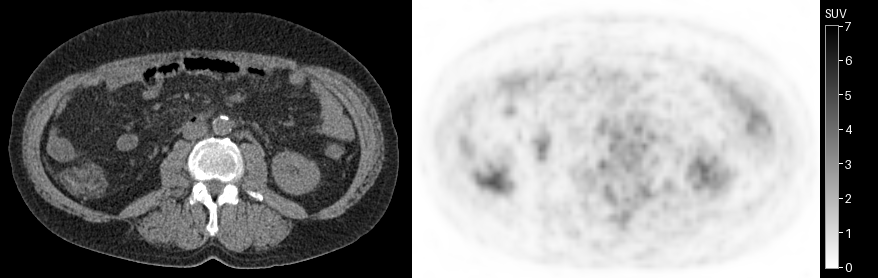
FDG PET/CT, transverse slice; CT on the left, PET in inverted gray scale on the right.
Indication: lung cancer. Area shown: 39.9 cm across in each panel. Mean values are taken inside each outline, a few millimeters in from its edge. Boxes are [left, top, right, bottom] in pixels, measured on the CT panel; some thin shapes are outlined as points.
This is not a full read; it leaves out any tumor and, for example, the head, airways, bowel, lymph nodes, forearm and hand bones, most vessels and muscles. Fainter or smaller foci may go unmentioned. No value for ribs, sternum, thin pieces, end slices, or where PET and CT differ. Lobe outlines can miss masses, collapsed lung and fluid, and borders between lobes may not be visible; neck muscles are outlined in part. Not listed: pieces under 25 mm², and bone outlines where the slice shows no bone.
The slice passes through the abdomen.
Anatomy and uptake:
Left kidney: [272, 150, 320, 194]; SUVmean 2.5
Aorta: [212, 115, 232, 134]; SUVmean 2.1
Inferior vena cava: [184, 123, 207, 138]; SUVmean 2.1
Left deep back muscles: [222, 201, 284, 249]; SUVmean 0.9
Right deep back muscles: [141, 201, 204, 246]; SUVmean 0.8
Left psoas: [242, 144, 266, 188]; SUVmean 1.0
Right psoas: [161, 141, 187, 186]; SUVmean 1.3
Vertebrae (parts of two levels): [188, 138, 241, 180] and [190, 183, 204, 203] and [224, 184, 238, 203] and outline 202,190 209,195 215,206 217,228 212,234 207,228 212,212 198,200 199,193 and [219, 192, 231, 203] and [248, 192, 261, 198]
There is also increased uptake at [75, 175, 87, 187] (peak SUV 4.7 in this picture), outside the named organs.